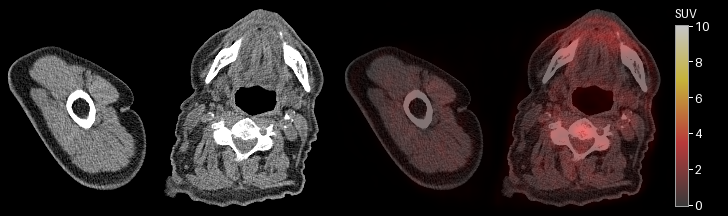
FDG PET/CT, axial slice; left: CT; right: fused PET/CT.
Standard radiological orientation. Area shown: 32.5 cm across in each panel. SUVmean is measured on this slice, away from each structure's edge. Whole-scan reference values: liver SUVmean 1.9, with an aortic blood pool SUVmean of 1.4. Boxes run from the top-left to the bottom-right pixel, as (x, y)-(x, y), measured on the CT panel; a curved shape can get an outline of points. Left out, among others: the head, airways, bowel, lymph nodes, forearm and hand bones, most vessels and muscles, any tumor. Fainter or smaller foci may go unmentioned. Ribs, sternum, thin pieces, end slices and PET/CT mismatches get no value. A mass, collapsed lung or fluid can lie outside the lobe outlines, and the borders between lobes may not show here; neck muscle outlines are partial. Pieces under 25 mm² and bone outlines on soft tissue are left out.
Level of the middle cervical spine.
Right humerus (67, 90)-(95, 129): mean SUV 0.5. Cervical vertebra, (212, 118)-(275, 161), mean SUV 2.7.
A focus of increased uptake lies at the level of the middle of the neck, over 4 cm in front of the spine, at (264, 35)-(275, 38); SUV up to 2.8 here.